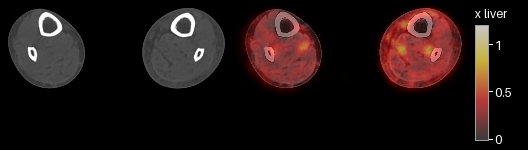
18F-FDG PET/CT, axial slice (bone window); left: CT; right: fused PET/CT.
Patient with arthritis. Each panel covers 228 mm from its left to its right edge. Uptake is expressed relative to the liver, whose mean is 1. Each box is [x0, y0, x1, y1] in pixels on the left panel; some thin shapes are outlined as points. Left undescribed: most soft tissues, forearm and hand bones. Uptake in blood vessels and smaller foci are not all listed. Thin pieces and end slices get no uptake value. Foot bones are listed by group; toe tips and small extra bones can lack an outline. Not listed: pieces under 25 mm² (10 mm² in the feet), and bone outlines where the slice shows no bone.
The slice passes through the lower legs.
Left fibula at [194, 47, 204, 61]. Right fibula: [27, 45, 37, 61]. The left tibia is at [170, 11, 196, 36], mean uptake 0.1 times the liver's. Right tibia, [38, 11, 61, 36], mean uptake 0.1 times the liver's.